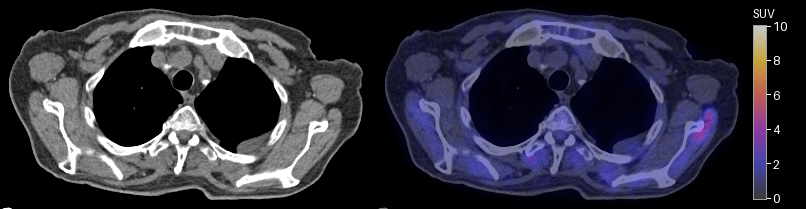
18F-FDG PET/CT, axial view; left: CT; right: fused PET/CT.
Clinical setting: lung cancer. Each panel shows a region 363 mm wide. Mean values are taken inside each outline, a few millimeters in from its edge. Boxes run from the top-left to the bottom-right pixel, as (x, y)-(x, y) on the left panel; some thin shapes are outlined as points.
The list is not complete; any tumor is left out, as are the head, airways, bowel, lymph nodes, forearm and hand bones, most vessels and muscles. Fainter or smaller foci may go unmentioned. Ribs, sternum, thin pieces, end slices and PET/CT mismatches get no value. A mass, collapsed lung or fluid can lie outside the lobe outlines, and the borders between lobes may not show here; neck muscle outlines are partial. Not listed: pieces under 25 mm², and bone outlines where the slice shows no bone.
Chest.
| Structure | Location | Uptake |
|---|---|---|
| left upper lobe | (194, 58)-(278, 150) | SUVmean about 0.4 |
| right upper lobe | (94, 48)-(181, 145) | SUVmean about 0.3 |
| left deep back muscles | (187, 151)-(213, 171) | SUVmean about 1.7 |
| right deep back muscles | (148, 148)-(175, 170) | SUVmean about 2.0 |
| left scapula | outline (324, 120) (326, 128) (311, 136) (307, 149) (292, 169) (298, 180) (296, 184) (285, 186) (274, 176) (237, 184) (245, 174) (270, 174) (288, 166) (304, 148) (310, 123) | - |
| right scapula | outline (46, 99) (62, 104) (63, 126) (71, 141) (81, 150) (88, 146) (101, 152) (113, 162) (121, 177) (93, 153) (89, 156) (82, 152) (78, 154) (73, 172) (59, 166) (67, 155) (67, 147) (58, 117) (44, 107) | SUVmean about 1.0 |
| sternum | (165, 21)-(218, 46) | - |
| vertebrae (parts of two levels) | (168, 106)-(200, 130) and (168, 132)-(177, 142) and (188, 135)-(198, 144) and (150, 141)-(167, 154) and (174, 146)-(187, 173) and (202, 148)-(215, 159) | SUVmean about 1.5 |
| right ribs | (130, 25)-(152, 47) and (87, 71)-(103, 91) and (85, 108)-(94, 127) and outline (166, 124) (166, 133) (147, 151) (117, 154) (108, 150) (99, 139) (106, 138) (126, 148) (138, 146) (159, 135) | - |
| left ribs | (228, 32)-(253, 62) and (274, 81)-(286, 103) and (268, 121)-(284, 144) and outline (210, 142) (226, 151) (253, 157) (253, 159) (249, 162) (241, 162) (220, 157) | - |
A focus of increased uptake lies at the level of the chest, 14 cm left of the midline, next to the left scapula, at (316, 110)-(337, 142); peak SUV 4.0 in this picture.